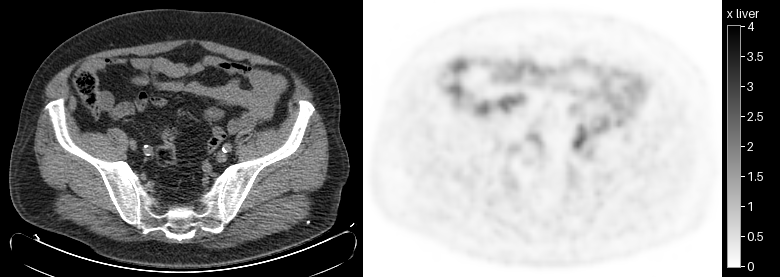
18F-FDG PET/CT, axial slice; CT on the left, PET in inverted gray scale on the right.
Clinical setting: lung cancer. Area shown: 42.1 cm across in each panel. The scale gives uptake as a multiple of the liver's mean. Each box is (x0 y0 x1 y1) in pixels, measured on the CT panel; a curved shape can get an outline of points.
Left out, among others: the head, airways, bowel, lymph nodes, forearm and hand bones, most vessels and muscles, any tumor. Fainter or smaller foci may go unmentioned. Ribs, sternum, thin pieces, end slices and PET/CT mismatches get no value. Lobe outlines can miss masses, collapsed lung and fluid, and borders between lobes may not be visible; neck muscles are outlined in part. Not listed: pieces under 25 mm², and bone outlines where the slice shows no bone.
Pelvis.
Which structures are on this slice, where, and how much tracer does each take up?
Left iliac artery at (222 144 231 152). Right iliac artery at (144 147 150 153). The left iliac vein is at (216 152 226 162). Right iliac vein at (130 141 136 149). Left gluteus maximus (226 196 307 242): about 0.3 x liver. Right gluteus maximus, (55 196 134 239), about 0.3 x liver. Left gluteus medius (252 127 326 202): about 0.3 x liver. Right gluteus medius (35 140 108 205): about 0.3 x liver. The left gluteus minimus is at outline 305,137 307,137 307,143 296,157 272,170 268,171 266,169 273,163 293,154. The right gluteus minimus is at outline 46,122 56,143 87,166 55,151 50,146 45,127. Left iliopsoas muscle (235 108 298 161): about 0.3 x liver. Right iliopsoas muscle (67 122 127 160): about 0.3 x liver. Left iliac bone, outline 301,101 308,102 313,111 299,144 290,154 266,165 256,174 234,216 226,222 221,203 227,169 235,164 262,158 281,148 297,126, about 0.4 x liver. Right iliac bone outline 59,99 62,100 67,134 77,147 104,161 123,162 126,165 125,176 136,199 134,222 129,223 121,217 98,169 59,142 45,109 49,103: about 0.4 x liver. Sacrum, outline 127,169 135,175 150,199 147,206 149,212 157,217 176,208 187,208 197,215 204,214 208,210 205,195 216,180 226,173 220,197 224,221 221,230 213,232 197,226 191,237 181,239 169,237 161,229 143,232 137,219 137,195 126,174, about 0.3 x liver.
Further areas of uptake in the abdomen or pelvis: (213 135 220 146); up to 2.5 x liver.